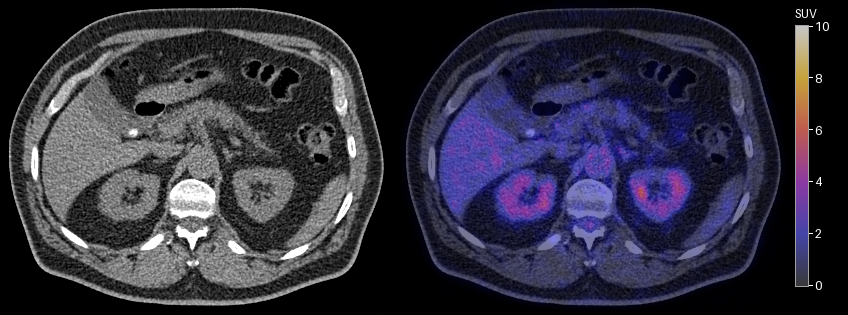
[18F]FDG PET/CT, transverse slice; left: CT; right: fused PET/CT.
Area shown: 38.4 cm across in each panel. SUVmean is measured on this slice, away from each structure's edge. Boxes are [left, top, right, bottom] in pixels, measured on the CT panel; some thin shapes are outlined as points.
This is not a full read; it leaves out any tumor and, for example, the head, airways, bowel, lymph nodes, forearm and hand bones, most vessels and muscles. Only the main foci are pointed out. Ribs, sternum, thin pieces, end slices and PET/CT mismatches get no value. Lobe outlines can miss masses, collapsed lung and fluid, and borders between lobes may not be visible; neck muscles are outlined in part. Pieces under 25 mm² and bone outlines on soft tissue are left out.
Abdominal level.
| Structure | Location | Uptake |
|---|---|---|
| left adrenal gland | [223, 148, 241, 162] | - |
| right adrenal gland | [154, 160, 164, 162] | - |
| gallbladder | [82, 77, 132, 131] | SUVmean 1.3, below the liver |
| left kidney | [233, 166, 293, 222] | SUVmean 3.2, above the liver |
| right kidney | [99, 169, 159, 221] | SUVmean 3.2, above the liver |
| liver | [42, 92, 159, 219] | SUVmean 2.2 |
| pancreas | outline 200,98 224,101 251,128 261,132 261,139 267,141 273,153 250,148 241,131 223,127 218,120 197,117 185,122 176,119 159,127 162,118 173,109 | SUVmean 1.4, below the liver |
| spleen | outline 339,175 346,178 346,187 333,216 306,242 288,245 307,222 323,189 | SUVmean 1.3, below the liver |
| stomach | [139, 66, 224, 104] | SUVmean 1.0, below the liver |
| aorta | [188, 149, 216, 177] | SUVmean 2.5, similar to the liver |
| inferior vena cava | [154, 143, 181, 157] | SUVmean 1.7, below the liver |
| portal and splenic vein | [160, 120, 184, 137] and [228, 135, 241, 147] | - |
| left deep back muscles | [197, 240, 269, 284] | SUVmean 0.8 |
| right deep back muscles | [106, 242, 185, 284] | SUVmean 0.7 |
| vertebrae (parts of two levels) | [170, 180, 215, 204] and [179, 229, 205, 248] | SUVmean 1.7 |
| right ribs | [49, 101, 56, 111] and [33, 146, 36, 177] and [62, 226, 85, 247] and [140, 234, 163, 250] | - |
| left ribs | [336, 100, 346, 111] and [348, 135, 355, 156] and [336, 192, 352, 222] and [228, 241, 244, 253] and [283, 245, 307, 257] | - |
On PET there is increased uptake at [240, 186, 248, 199] and [276, 178, 286, 194], in or next to the left kidney (brightest of these: peak SUV 5.8 in this picture). Increased uptake in or close to the right kidney lies at [141, 195, 150, 207]; peak SUV 4.8 in this picture.